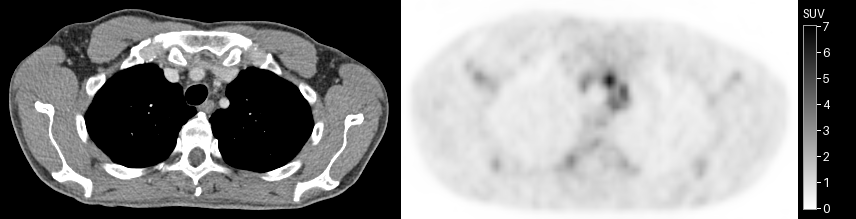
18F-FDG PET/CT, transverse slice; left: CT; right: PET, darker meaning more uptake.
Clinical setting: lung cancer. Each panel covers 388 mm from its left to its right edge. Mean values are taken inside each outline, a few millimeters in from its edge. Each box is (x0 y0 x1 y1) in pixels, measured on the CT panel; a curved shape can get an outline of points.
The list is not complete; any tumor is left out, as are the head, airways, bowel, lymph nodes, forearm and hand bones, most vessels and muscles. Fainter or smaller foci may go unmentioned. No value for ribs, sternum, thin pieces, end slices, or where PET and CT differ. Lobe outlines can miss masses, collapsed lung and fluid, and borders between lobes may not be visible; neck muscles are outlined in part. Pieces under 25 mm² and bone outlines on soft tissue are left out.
The slice passes through the chest.
Left upper lobe, (210 67 312 171), SUVmean about 0.6. The right upper lobe is at (85 64 195 166), SUVmean about 0.6. Left deep back muscles (201 173 232 192): SUVmean about 1.1. Right deep back muscles (156 172 191 194): SUVmean about 1.2. Left clavicle at (223 48 241 65). The right clavicle is at (168 47 186 65). Left scapula outline 352,114 361,114 362,121 347,129 345,145 330,166 329,174 338,182 337,185 330,189 311,186 294,199 296,185 318,176 341,148 344,122: SUVmean about 0.8. The right scapula is at outline 36,102 53,107 52,137 66,163 91,180 89,195 79,182 72,179 60,181 52,175 62,167 62,160 49,135 50,119 36,109, SUVmean about 0.8. Sternum at (170 31 240 55). Vertebrae (parts of two levels): (184 113 211 134) and outline 184,135 199,140 211,138 209,157 229,172 210,169 195,182 183,169 162,171 167,164 181,160. The right ribs are at (121 52 142 68) and (87 75 104 95) and (78 116 86 142) and (173 140 180 153) and (156 163 163 168) and (105 164 143 179). The left ribs are at (259 55 280 74) and (299 86 315 102) and (312 123 321 143) and (211 140 221 157) and (262 163 298 180).
There is a focus of increased uptake in the chest, near the midline (peak SUV 6.4 in this picture), at (203 73 214 88). There is a focus of increased uptake in the chest, left of the midline, next to the left upper lobe (peak SUV 4.5 in this picture), at (219 87 225 98).